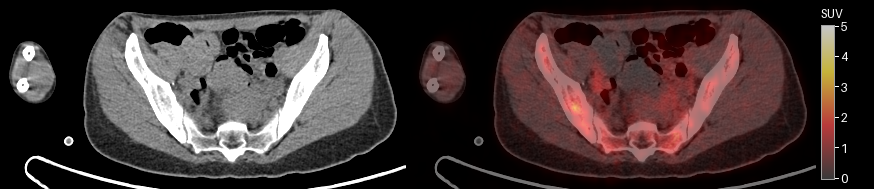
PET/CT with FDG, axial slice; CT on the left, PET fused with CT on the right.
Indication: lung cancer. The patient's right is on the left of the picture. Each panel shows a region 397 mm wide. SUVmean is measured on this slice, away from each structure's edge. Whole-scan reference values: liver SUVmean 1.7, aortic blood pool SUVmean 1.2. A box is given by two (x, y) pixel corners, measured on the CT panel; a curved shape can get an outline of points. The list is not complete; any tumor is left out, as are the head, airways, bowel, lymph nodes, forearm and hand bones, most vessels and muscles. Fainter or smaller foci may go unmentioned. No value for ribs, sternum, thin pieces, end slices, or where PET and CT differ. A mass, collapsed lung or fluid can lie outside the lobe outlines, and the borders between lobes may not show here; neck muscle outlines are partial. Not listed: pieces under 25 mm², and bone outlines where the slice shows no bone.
Pelvis.
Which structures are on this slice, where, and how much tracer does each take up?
The right iliac vein is at (180, 60)-(189, 70). Right deep back muscles at (207, 153)-(224, 159). Left gluteus maximus outline (365, 91) (367, 106) (358, 118) (311, 139) (287, 155) (274, 158) (273, 151) (294, 131) (316, 117) (343, 107): SUVmean 0.5. Right gluteus maximus outline (103, 96) (130, 116) (186, 145) (195, 158) (192, 161) (179, 158) (131, 136) (105, 112): SUVmean 0.5. The left gluteus medius is at (310, 27)-(370, 112), SUVmean 0.5. The right gluteus medius is at outline (103, 36) (109, 36) (110, 59) (116, 72) (125, 86) (153, 111) (155, 118) (143, 118) (125, 109) (100, 90) (96, 53), SUVmean 0.6. Left gluteus minimus outline (337, 31) (341, 33) (343, 67) (326, 86) (319, 89) (317, 85) (327, 73) (333, 59) (331, 39): SUVmean 0.5. Right gluteus minimus, outline (117, 33) (124, 37) (122, 56) (139, 83) (142, 95) (126, 82) (114, 62) (113, 40), SUVmean 0.5. Left iliopsoas, outline (320, 14) (329, 16) (330, 21) (318, 34) (309, 58) (296, 72) (283, 70) (276, 61) (277, 51) (299, 42) (314, 17), SUVmean 0.5. Right iliopsoas (134, 22)-(179, 79): SUVmean 0.6. The left ilium is at outline (321, 35) (328, 38) (328, 68) (314, 85) (290, 127) (278, 137) (278, 116) (283, 111) (292, 81) (311, 60), SUVmean 1.1. Right ilium outline (131, 33) (136, 36) (137, 48) (145, 65) (167, 82) (179, 105) (184, 118) (184, 140) (177, 140) (158, 120) (145, 90) (126, 63) (126, 41): SUVmean 1.4. Sacrum, (185, 118)-(277, 160), SUVmean 1.2.